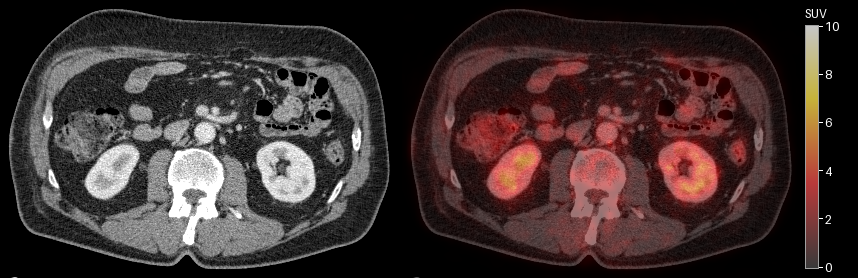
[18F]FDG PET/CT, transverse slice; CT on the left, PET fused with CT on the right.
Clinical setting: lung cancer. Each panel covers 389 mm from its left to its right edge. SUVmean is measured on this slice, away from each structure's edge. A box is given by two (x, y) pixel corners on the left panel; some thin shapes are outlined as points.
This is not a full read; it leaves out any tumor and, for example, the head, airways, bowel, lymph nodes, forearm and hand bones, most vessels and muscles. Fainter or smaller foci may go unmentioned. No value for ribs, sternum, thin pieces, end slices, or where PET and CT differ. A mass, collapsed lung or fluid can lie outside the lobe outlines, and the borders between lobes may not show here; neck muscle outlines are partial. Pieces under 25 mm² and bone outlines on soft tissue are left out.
Abdominal level.
| Structure | Location | Uptake |
|---|---|---|
| left kidney | (256, 142)-(315, 202) | SUVmean 3.9 |
| right kidney | (85, 143)-(138, 198) | SUVmean 4.1 |
| liver | (54, 132)-(59, 142) | - |
| aorta | (194, 122)-(215, 142) | SUVmean 2.5 |
| inferior vena cava | (164, 122)-(187, 139) | SUVmean 1.8 |
| left deep back muscles | (199, 214)-(278, 253) | SUVmean 1.0 |
| right deep back muscles | (107, 211)-(183, 250) | SUVmean 1.0 |
| left psoas | (224, 157)-(244, 204) | SUVmean 0.9 |
| right psoas | (148, 152)-(167, 199) | SUVmean 1.0 |
| vertebrae (parts of two levels) | (168, 148)-(223, 216) and (179, 203)-(190, 216) and outline (200, 205) (204, 205) (206, 208) (207, 218) (200, 216) (196, 220) (192, 244) (187, 244) (184, 241) (184, 234) (190, 217) (196, 215) (197, 206) | SUVmean 2.4 |
| right ribs | (43, 116)-(52, 128) and (50, 171)-(58, 188) | - |
| left ribs | (353, 134)-(360, 150) and (328, 182)-(341, 202) | - |
On PET there is increased uptake at (115, 155)-(128, 164), in or next to the right kidney (peak SUV 5.9 in this picture).